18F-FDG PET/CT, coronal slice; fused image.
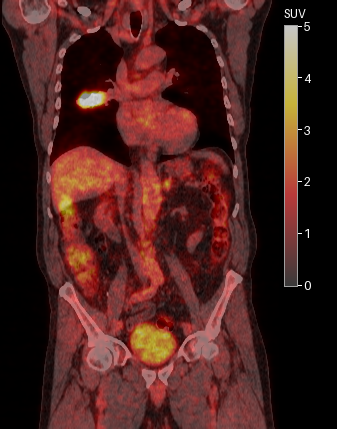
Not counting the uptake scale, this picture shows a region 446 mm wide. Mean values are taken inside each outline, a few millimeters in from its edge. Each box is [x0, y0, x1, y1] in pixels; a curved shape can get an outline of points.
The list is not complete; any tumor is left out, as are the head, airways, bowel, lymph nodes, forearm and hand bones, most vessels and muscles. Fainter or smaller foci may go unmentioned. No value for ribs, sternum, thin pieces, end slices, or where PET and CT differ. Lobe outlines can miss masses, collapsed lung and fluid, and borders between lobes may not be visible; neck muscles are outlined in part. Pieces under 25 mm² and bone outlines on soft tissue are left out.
The plane lies in the middle of the trunk.
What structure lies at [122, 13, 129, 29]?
Right thyroid lobe.
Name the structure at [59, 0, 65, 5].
Right scapula.
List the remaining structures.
Right ribs: [87, 26, 98, 33] and [70, 34, 79, 40] and [59, 49, 64, 57] and [57, 64, 61, 72] and [56, 82, 60, 91] and [56, 97, 60, 108] and [53, 116, 57, 128] and [48, 142, 52, 154] and [47, 172, 48, 183] and [48, 208, 51, 216]
Left humerus: [223, 0, 246, 8]; SUVmean 0.5
Pulmonary artery: [128, 73, 161, 95]; SUVmean 1.7
Right clavicle: [78, 6, 89, 16]; SUVmean 0.3
Right iliac vein: [115, 326, 120, 334]
Urinary bladder: [131, 328, 175, 364]; peak SUV 4.1 in this picture
Left ilium, acetabulum and superior pubic ramus: outline 229,270 240,275 241,278 240,282 237,282 236,286 232,288 227,298 224,312 219,318 219,331 214,336 208,336 205,339 202,351 195,359 187,361 180,355 176,357 179,348 188,335 195,332 203,332 206,329 211,313 223,295 225,277; SUVmean 1.1
Left common iliac artery: [158, 277, 163, 284]
Left thyroid lobe: [142, 9, 147, 27]
Right humerus: [19, 0, 50, 23]; SUVmean 0.5
Left iliopsoas: outline 172,259 179,264 186,275 198,305 202,305 208,300 216,291 220,281 224,279 222,295 200,329 192,329 190,309 173,274 170,263 and [213, 350, 228, 377]; SUVmean 0.7
Left adrenal gland: [164, 182, 172, 192]
Right gluteus medius: [57, 309, 67, 342]; SUVmean 0.8
Left ventricle: [158, 112, 189, 147]; SUVmean 1.5
Right atrium: [115, 109, 140, 143]; SUVmean 1.3
Left gluteus medius: [234, 288, 247, 332]; SUVmean 0.8
Right gluteus minimus: [65, 302, 80, 342]; SUVmean 1.2
Left clavicle: [178, 0, 189, 10]; SUVmean 0.6
Right upper lobe: [61, 30, 120, 98]; SUVmean 0.3
Right iliopsoas: outline 120,272 123,283 122,304 116,317 113,334 104,334 100,326 84,310 79,298 104,313 107,308 111,285 and [82, 373, 97, 389]; SUVmean 1.0
Portal and splenic vein: [184, 182, 189, 184]
Right pubic bone: [142, 369, 155, 387]; SUVmean 0.8
Pancreas: [189, 182, 198, 186]
Right femur: [87, 347, 111, 372]; SUVmean 0.7
Right middle lobe: [94, 101, 116, 121] and [61, 97, 75, 108]
Liver: [51, 146, 120, 213]; SUVmean 2.2
Right iliac artery: [131, 281, 157, 301] and [117, 320, 122, 327]; SUVmean 1.8
Left ribs: [175, 21, 185, 25] and [197, 26, 205, 31] and [211, 39, 216, 48] and [217, 56, 222, 66] and [222, 77, 225, 89] and [223, 96, 229, 108] and [227, 114, 232, 125] and [231, 139, 235, 149] and [233, 167, 236, 177] and [233, 202, 238, 214]
Left femur: [201, 341, 218, 359]; SUVmean 0.6
Left external iliac or femoral vein: [182, 326, 191, 334]
Right ilium and acetabulum: outline 67,281 73,288 77,301 100,331 104,335 110,335 121,341 130,352 131,357 123,364 114,364 112,354 110,355 105,349 89,346 87,333 74,307 59,293 59,288; SUVmean 1.1
Spleen: outline 196,152 211,152 212,154 219,155 227,169 225,173 222,167 210,158 206,158 205,156 194,156; SUVmean 0.9
Stomach: [164, 157, 193, 177]; SUVmean 1.3
Aorta: [141, 157, 160, 222] and [134, 47, 164, 70] and [145, 249, 160, 278]; SUVmean 1.8
Inferior vena cava: [115, 167, 127, 231] and [127, 238, 147, 278] and [124, 141, 130, 145]; SUVmean 1.3
Left atrium: [133, 99, 166, 140]; SUVmean 1.7
Right lower lobe: [51, 109, 130, 164]; SUVmean 0.3
Left gluteus minimus: [225, 296, 238, 338]; SUVmean 0.8
Left lower lobe: [194, 109, 233, 160] and [161, 155, 172, 160]; SUVmean 0.2
Myocardium: outline 172,107 189,109 193,112 197,122 196,138 191,147 183,153 165,153 157,145 157,142 160,142 170,148 177,148 182,146 190,136 188,118 179,111 169,111; SUVmean 1.2
Left iliac artery: [182, 322, 189, 325]
Left upper lobe: [156, 22, 224, 115]; SUVmean 0.3
Left pubic bone: [158, 362, 172, 385]; SUVmean 0.7
There is a focus of increased uptake in the right lung field, in or next to the right upper lobe (peak above SUV 5, the top of the scale), at [78, 92, 104, 108].